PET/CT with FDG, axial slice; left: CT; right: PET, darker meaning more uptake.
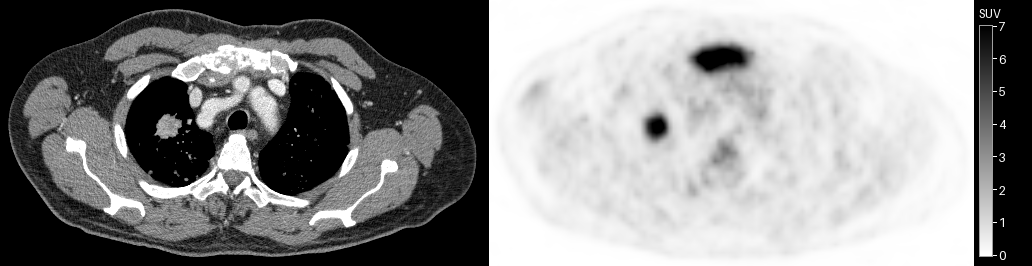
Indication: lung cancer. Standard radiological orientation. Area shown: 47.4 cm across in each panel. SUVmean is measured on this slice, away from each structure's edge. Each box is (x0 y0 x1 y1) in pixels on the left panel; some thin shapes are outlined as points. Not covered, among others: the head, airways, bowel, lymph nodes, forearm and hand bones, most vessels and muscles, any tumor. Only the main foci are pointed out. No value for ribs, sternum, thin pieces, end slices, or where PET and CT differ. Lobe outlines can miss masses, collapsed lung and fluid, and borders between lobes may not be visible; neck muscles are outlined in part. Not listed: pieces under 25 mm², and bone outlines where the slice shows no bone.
The slice passes through the chest.
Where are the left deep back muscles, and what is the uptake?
At (233 196 264 221); SUVmean 0.7.
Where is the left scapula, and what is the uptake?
Outline 384,160 394,161 397,168 386,173 379,188 356,205 351,213 354,223 345,225 337,217 322,217 310,223 318,211 346,209 373,189 380,180; SUVmean 1.0.
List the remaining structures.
Right deep back muscles: (191 193 224 221); SUVmean 0.7
Sternum: (209 45 271 72)
Right upper lobe: (126 78 214 185); SUVmean 0.7
Right ribs: (173 58 197 80) and (128 75 149 97) and (114 124 124 155) and outline 214,167 215,174 194,194 158,197 148,194 139,184 139,181 143,181 164,189 181,188 204,177
Right scapula: outline 68,138 84,142 88,169 112,193 139,201 144,210 142,215 136,207 130,206 121,207 112,214 105,210 110,204 109,196 86,172 81,156 67,150; SUVmean 1.2
Left ribs: (281 55 295 69) and (332 78 352 111) and (341 148 357 175) and outline 252,169 255,177 270,190 309,203 295,206 269,201 253,182 250,176
Aorta: (250 93 277 131)
Vertebrae (parts of two levels): (217 135 251 171) and (194 173 227 199) and outline 245,178 250,181 252,189 259,190 265,205 257,205 256,201 246,194 244,188 236,194 234,192; SUVmean 2.7
Left lower lobe: (262 176 292 194)
Left upper lobe: (259 73 349 194); SUVmean 0.8
Increased uptake at the edge of the sternum covers (201 44 258 74) (peak above SUV 7, the top of the scale). There is a focus of increased uptake in the right lung field, in or next to the right upper lobe (peak above SUV 7, the top of the scale), at (156 113 179 140).